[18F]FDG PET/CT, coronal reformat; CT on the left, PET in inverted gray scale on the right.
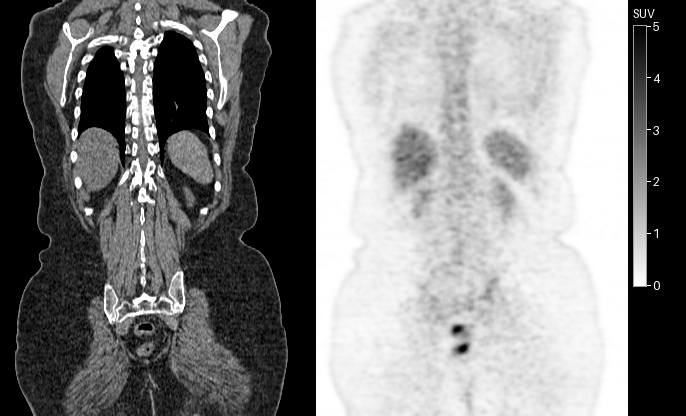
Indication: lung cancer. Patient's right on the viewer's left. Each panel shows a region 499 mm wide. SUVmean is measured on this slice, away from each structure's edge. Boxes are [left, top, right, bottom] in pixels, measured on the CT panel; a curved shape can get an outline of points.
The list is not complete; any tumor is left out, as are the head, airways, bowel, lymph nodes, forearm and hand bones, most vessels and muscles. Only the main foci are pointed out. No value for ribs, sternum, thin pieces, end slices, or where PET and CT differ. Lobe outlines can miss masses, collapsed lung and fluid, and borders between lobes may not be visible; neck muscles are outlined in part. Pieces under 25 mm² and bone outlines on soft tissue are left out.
The plane lies in the back part of the trunk.
| Structure | Location | Uptake |
|---|---|---|
| left kidney | [183, 187, 193, 205] | - |
| liver | [77, 127, 119, 190] | SUVmean 2.5 |
| left lower lobe | [153, 52, 207, 162] | SUVmean 0.7, well below the liver |
| right lower lobe | [79, 51, 125, 155] | SUVmean 0.7, well below the liver |
| left upper lobe | [158, 32, 196, 61] | SUVmean 0.6, well below the liver |
| right upper lobe | [97, 49, 111, 53] | - |
| spleen | [167, 131, 212, 183] | SUVmean 2.0, below the liver |
| left deep back muscles | [145, 191, 179, 293] and [141, 0, 159, 35] | SUVmean 0.9 |
| right deep back muscles | [102, 191, 140, 299] and [117, 6, 135, 42] | SUVmean 0.9 |
| left gluteus maximus | [169, 289, 243, 406] | SUVmean 0.6 |
| right gluteus maximus | [70, 296, 126, 415] | SUVmean 0.6 |
| left ilium | [169, 270, 184, 312] | SUVmean 1.4 |
| right ilium | [104, 283, 117, 321] | SUVmean 1.2 |
| sacrum | [116, 292, 173, 321] and [141, 277, 144, 286] | SUVmean 1.3 |
| left scapula | outline 224,9 234,11 235,16 232,20 226,22 217,36 221,74 226,81 223,104 218,108 221,91 218,49 213,39 206,35 204,30 211,32 219,25 | SUVmean 0.9 |
| right scapula | outline 65,22 73,39 82,39 88,32 89,35 78,42 71,52 65,73 64,102 62,106 60,99 65,67 71,51 71,43 63,31 | - |
| vertebrae (parts of 17 levels) | [135, 4, 140, 10] and [136, 17, 139, 23] and [153, 22, 156, 29] and [134, 28, 142, 38] and [129, 36, 156, 51] and [119, 37, 126, 44] and [141, 51, 150, 59] and [122, 52, 135, 63] and [129, 62, 133, 72] and [143, 62, 146, 74] and [131, 79, 134, 91] and [143, 81, 147, 93] and [130, 96, 137, 110] and [141, 96, 150, 110] and [143, 111, 151, 125] and [132, 112, 138, 125] and [132, 127, 137, 138] and [144, 127, 152, 140] and [132, 142, 135, 155] and [148, 142, 153, 155] and [130, 157, 142, 185] and [144, 159, 154, 181] and [129, 178, 134, 188] and [149, 178, 156, 190] and [138, 187, 147, 200] and [141, 208, 143, 224] and [140, 230, 143, 244] and [141, 247, 144, 259] and [141, 264, 144, 271] | SUVmean 1.6 |
| right ribs | [89, 36, 117, 46] and [115, 51, 121, 57] and [82, 54, 92, 65] and [121, 62, 126, 68] and [77, 71, 84, 81] and [125, 75, 129, 85] and [76, 88, 81, 98] and [126, 92, 130, 100] and [75, 107, 79, 119] and [126, 107, 130, 115] and [125, 126, 130, 132] and [72, 129, 76, 140] and [125, 146, 129, 153] and [71, 150, 76, 160] and [120, 171, 128, 183] and [75, 176, 81, 186] and [85, 208, 92, 213] | - |
| left ribs | [161, 21, 190, 33] and [155, 34, 162, 42] and [194, 41, 201, 50] and [151, 49, 156, 55] and [199, 54, 205, 65] and [148, 60, 152, 70] and [204, 71, 210, 81] and [147, 75, 151, 89] and [207, 90, 212, 98] and [148, 90, 151, 98] and [206, 107, 211, 119] and [151, 109, 153, 113] and [152, 124, 155, 132] and [209, 127, 213, 138] and [155, 144, 158, 153] and [214, 154, 218, 164] and [157, 167, 162, 177] and [214, 182, 219, 190] and [200, 208, 206, 213] | - |
There is also increased uptake at [142, 345, 150, 351] and [137, 326, 145, 333] (brightest of these: peak above SUV 5, the top of the scale), outside the named organs.